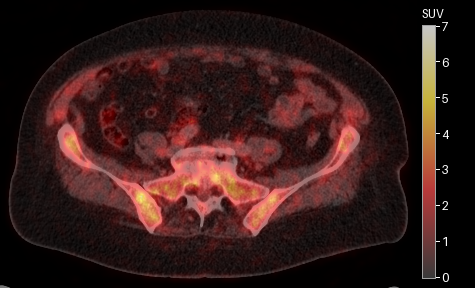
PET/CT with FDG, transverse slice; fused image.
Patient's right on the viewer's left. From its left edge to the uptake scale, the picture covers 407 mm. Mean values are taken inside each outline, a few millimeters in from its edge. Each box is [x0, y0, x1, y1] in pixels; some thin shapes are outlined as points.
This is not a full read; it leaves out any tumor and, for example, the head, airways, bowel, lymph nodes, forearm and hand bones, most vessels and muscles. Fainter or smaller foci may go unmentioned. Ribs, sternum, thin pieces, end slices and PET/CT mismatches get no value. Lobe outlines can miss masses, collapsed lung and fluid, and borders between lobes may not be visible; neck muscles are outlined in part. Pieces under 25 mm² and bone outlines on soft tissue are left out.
Pelvis.
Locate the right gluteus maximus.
At [118, 220, 137, 228].
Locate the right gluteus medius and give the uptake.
At [56, 160, 135, 213]; SUVmean about 0.9.
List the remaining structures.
Left iliac vein: [215, 139, 240, 155]
Left deep back muscles: [207, 214, 241, 239]; SUVmean about 0.8
Left psoas: [247, 137, 280, 162]; SUVmean about 1.2
Right psoas: [138, 132, 166, 161]; SUVmean about 1.0
Right iliac vein: [167, 142, 183, 156]
Vertebra: [180, 145, 225, 154]
Right ilium: outline 65,121 72,125 79,147 88,159 123,181 139,185 158,205 161,221 152,233 139,220 130,196 112,178 98,170 80,166 60,149 57,132; SUVmean about 3.3
Left gluteus medius: outline 353,154 358,157 358,178 346,201 275,219 276,211 296,192 334,174; SUVmean about 1.0
Left iliacus: outline 335,140 334,155 328,164 288,184 275,185 270,181 270,177 282,169 314,162; SUVmean about 0.8
Right deep back muscles: [164, 209, 195, 236]; SUVmean about 0.9
Left ilium: outline 346,124 356,128 359,140 344,163 330,174 314,178 292,192 270,214 259,232 252,235 243,224 251,208 267,198 271,191 298,184 324,168 337,152; SUVmean about 2.9
Right iliac artery: [178, 125, 197, 139]
Right iliacus: outline 91,152 115,160 127,168 143,171 144,176 140,179 124,178 96,162 91,158; SUVmean about 1.1
Sacrum: [143, 159, 268, 226]; SUVmean about 2.9
Left iliac artery: [236, 142, 247, 155]